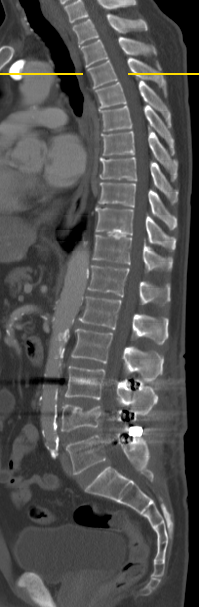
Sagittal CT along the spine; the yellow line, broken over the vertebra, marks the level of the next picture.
The slice is at T4.
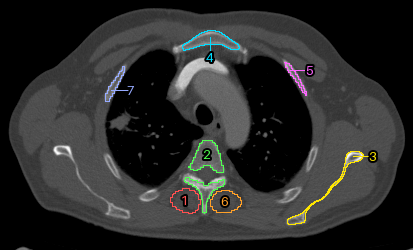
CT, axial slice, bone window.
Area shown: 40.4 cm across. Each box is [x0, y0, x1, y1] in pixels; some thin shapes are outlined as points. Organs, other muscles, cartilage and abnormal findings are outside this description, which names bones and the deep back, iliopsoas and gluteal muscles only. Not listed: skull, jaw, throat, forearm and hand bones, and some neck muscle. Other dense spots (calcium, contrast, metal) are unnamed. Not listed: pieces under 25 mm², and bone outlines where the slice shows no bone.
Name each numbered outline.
1: right deep back muscles
2: T4 vertebra
3: left scapula
4: sternum
5: left 2nd rib
6: left deep back muscles
7: right 2nd rib
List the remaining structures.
Part of T5: [187, 174, 203, 181] and [212, 176, 223, 181]
Left 3rd rib: [305, 148, 317, 172]
Left 4th rib: [276, 188, 300, 202]
Right 3rd rib: [105, 154, 121, 179]
Right 4th rib: [141, 188, 158, 201]
Right scapula: outline 58,144 70,147 82,180 96,194 127,209 128,217 106,213 106,203 81,182 73,162 67,156 54,153 53,148